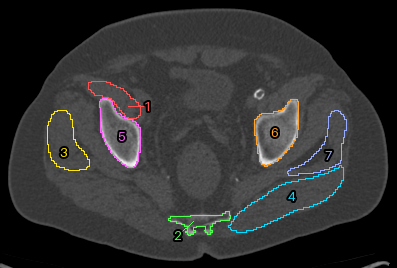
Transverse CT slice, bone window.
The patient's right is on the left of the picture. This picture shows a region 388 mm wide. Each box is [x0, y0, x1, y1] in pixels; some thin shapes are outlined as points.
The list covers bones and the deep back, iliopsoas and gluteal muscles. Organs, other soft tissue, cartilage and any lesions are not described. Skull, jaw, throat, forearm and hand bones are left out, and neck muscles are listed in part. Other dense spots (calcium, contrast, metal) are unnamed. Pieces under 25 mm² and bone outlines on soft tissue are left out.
The slice passes through the pelvis.
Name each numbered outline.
1: right iliopsoas
2: sacrum
3: right gluteus medius
4: left gluteus maximus
5: right ilium and acetabulum
6: left ilium and acetabulum
7: left gluteus medius
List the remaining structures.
Right gluteus maximus: [50, 165, 170, 237]
Left gluteus minimus: outline 314,102 324,105 323,126 317,140 300,157 287,161 304,133
Right gluteus minimus: [76, 102, 113, 161]
Left iliopsoas: [259, 78, 314, 109]